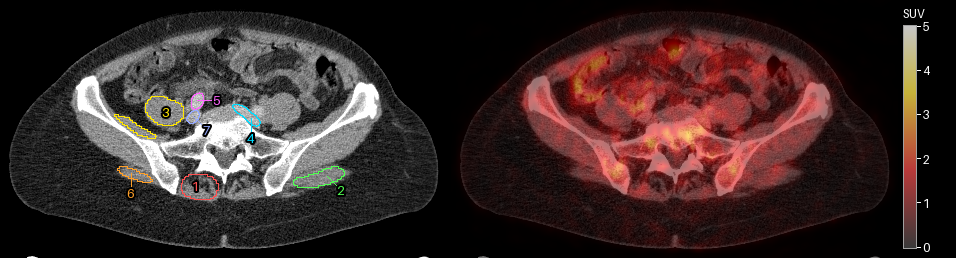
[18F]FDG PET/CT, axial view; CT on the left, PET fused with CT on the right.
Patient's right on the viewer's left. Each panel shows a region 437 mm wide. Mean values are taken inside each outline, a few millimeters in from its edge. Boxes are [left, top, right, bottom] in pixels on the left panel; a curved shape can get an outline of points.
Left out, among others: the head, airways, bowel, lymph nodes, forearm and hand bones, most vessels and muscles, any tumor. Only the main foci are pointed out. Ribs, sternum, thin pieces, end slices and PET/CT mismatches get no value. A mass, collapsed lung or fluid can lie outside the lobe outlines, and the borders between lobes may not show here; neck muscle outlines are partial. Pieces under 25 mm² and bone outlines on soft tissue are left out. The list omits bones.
The slice passes through the pelvis.
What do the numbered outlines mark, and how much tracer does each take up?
1: right paraspinal muscles, mean SUV 0.9
2: left gluteus maximus, mean SUV 1.1
3: right psoas and iliacus, mean SUV 1.1
4: left iliac vein
5: right iliac artery
6: right gluteus maximus
7: right iliac vein
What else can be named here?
Left iliac artery: [253, 105, 262, 115]
Left paraspinal muscles: [230, 174, 260, 199]; mean SUV 0.8
Left gluteus medius: [297, 117, 372, 172]; mean SUV 0.9
Right gluteus medius: outline 77,113 89,114 126,137 144,154 149,167 137,167 97,145 80,127; mean SUV 1.0
Left psoas muscle: [261, 94, 298, 127]; mean SUV 1.3
Left iliacus muscle: outline 348,94 349,104 343,113 326,127 298,138 290,135 294,129 326,116; mean SUV 0.9